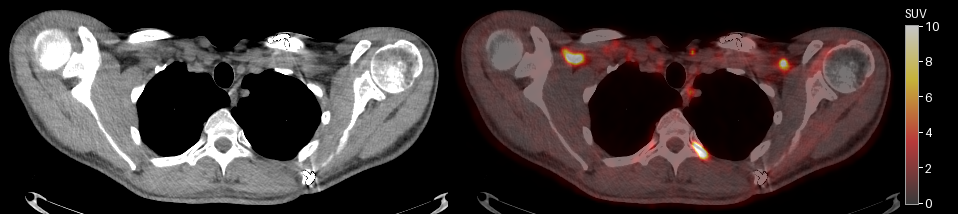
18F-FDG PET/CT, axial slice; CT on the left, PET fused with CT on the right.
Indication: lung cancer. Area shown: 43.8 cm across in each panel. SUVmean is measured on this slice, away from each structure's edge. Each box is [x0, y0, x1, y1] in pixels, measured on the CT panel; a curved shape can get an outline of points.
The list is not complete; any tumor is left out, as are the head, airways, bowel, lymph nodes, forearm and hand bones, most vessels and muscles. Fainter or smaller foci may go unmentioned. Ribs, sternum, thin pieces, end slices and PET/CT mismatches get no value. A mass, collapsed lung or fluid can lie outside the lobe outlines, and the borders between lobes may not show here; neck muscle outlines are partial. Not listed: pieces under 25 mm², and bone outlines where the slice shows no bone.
Thoracic level.
Structures:
Left upper lobe: [232, 71, 320, 159]; SUVmean about 0.2
Right upper lobe: [137, 61, 230, 154]; SUVmean about 0.3
Left deep back muscles: [228, 158, 259, 183]; SUVmean about 0.8
Right deep back muscles: [187, 157, 219, 182]; SUVmean about 0.8
Left clavicle: [267, 35, 303, 50]; SUVmean about 0.9
Right clavicle: [128, 31, 166, 42]
Left humerus: [370, 40, 421, 92]; SUVmean about 0.3
Right humerus: [32, 30, 72, 69]; SUVmean about 0.2
Left scapula: outline 365,70 370,71 384,97 380,100 372,98 366,103 365,110 356,118 342,144 353,111 352,78 and [351, 40, 369, 66] and [303, 171, 314, 184] and [324, 155, 331, 163]; SUVmean about 0.9
Right scapula: outline 81,27 94,38 100,57 91,90 98,118 134,168 114,148 88,108 70,93 76,79 65,77 63,67 72,52 82,47; SUVmean about 0.6
Vertebrae (parts of two levels): [205, 109, 237, 134] and outline 232,134 252,158 234,156 223,170 209,154 199,157 193,164 189,162 210,135 218,136 212,143 216,151 226,153 232,146 226,136; SUVmean about 1.2 away from the focus
Right ribs: [155, 66, 165, 73] and [131, 87, 143, 102] and [131, 128, 139, 143] and outline 203,137 204,142 189,156 187,161 162,166 153,161 181,155
Left ribs: [276, 69, 291, 75] and [308, 85, 321, 96] and [321, 112, 329, 123] and [238, 131, 249, 146] and [298, 142, 316, 161]
There is a focus of increased uptake at the edge of the spine (peak over SUV 10, where the scale ends), at [239, 141, 258, 160]. A focus of increased uptake lies in the chest, right of the midline, at [109, 47, 135, 66]; peak over SUV 10, where the scale ends. A focus of increased uptake lies in the chest, left of the midline, at [323, 57, 340, 73]; peak over SUV 10, where the scale ends. There is a focus of increased uptake in the chest, left of the midline, next to the left upper lobe (peak SUV 5.1 in this picture), at [235, 86, 242, 97].